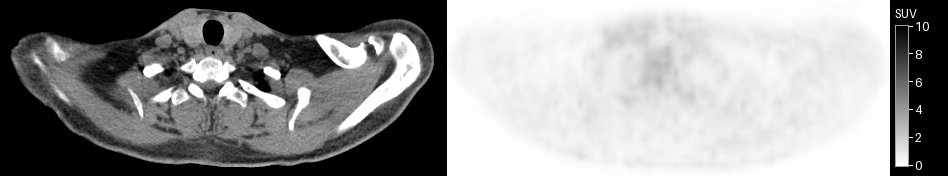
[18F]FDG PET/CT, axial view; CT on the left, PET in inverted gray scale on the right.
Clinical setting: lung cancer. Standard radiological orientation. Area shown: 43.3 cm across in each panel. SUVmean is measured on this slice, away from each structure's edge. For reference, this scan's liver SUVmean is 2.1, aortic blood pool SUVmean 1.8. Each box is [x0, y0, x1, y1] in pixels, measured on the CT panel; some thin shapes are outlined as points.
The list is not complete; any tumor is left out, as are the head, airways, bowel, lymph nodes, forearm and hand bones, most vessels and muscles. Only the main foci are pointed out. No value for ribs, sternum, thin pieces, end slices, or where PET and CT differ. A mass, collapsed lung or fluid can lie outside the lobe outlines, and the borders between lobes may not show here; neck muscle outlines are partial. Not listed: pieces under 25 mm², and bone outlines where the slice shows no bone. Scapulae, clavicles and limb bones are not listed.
Lower neck and top of the chest.
[{"structure": "left paraspinal muscles", "location": "[217, 102, 252, 135]", "uptake": "mean SUV 0.7"}, {"structure": "right paraspinal muscles", "location": "[173, 99, 205, 131]", "uptake": "mean SUV 0.8"}, {"structure": "vertebrae (parts of two levels)", "location": "[193, 58, 227, 81] and [220, 82, 247, 106] and [191, 84, 199, 89] and [188, 86, 202, 97] and [173, 90, 188, 103]", "uptake": "mean SUV 2.2"}, {"structure": "right ribs", "location": "[182, 61, 193, 70] and [143, 64, 163, 75] and [154, 89, 175, 100]"}, {"structure": "left ribs", "location": "[263, 67, 279, 78] and outline 239,81 255,87 260,92 276,96 284,103 279,106 268,105 262,98 244,90"}]